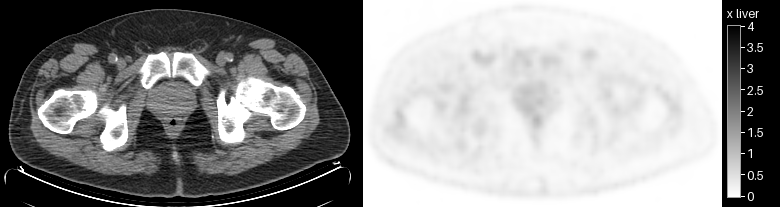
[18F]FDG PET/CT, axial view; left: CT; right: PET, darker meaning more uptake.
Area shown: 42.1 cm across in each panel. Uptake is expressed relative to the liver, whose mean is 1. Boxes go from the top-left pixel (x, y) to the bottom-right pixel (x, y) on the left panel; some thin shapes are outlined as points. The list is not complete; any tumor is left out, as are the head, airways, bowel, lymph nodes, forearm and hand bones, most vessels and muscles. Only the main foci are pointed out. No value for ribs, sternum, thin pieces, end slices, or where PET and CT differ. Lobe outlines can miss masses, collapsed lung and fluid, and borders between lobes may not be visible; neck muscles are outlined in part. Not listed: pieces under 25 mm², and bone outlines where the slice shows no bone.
Pelvis.
On this slice:
- Left femoral artery: (225, 53) to (233, 61)
- Right femoral artery: (108, 54) to (116, 62)
- Left femoral vein: (216, 52) to (225, 65)
- Right femoral vein: (117, 59) to (125, 67)
- Left gluteus maximus: (195, 130) to (306, 174); mean uptake 0.2 times the liver's
- Right gluteus maximus: (37, 132) to (156, 174); mean uptake 0.3 times the liver's
- Left iliopsoas: (239, 54) to (269, 77); mean uptake 0.3 times the liver's
- Right iliopsoas: (79, 63) to (104, 85); mean uptake 0.4 times the liver's
- Left ischium: (217, 93) to (249, 142); mean uptake 0.3 times the liver's
- Left pubic bone: (172, 53) to (206, 85); mean uptake 0.6 times the liver's
- Right ischium: (101, 106) to (127, 150); mean uptake 0.5 times the liver's
- Right pubic bone: (140, 53) to (169, 88); mean uptake 0.6 times the liver's
- Left femur: (235, 77) to (305, 129); mean uptake 0.3 times the liver's
- Right femur: (38, 89) to (98, 133); mean uptake 0.3 times the liver's